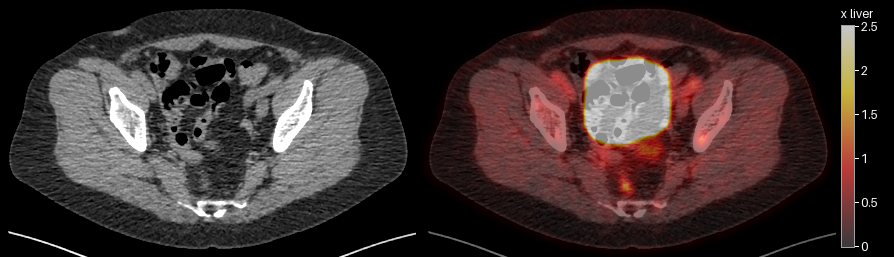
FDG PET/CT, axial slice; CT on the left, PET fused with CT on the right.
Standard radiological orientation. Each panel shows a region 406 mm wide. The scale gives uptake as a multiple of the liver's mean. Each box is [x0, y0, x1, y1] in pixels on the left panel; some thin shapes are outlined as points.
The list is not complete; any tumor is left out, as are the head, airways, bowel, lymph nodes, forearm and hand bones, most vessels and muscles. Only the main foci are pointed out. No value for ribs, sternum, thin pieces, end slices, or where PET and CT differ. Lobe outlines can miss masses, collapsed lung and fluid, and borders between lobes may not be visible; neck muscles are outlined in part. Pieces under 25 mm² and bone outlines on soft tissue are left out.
The slice passes through the pelvis.
[{"structure": "left external iliac or femoral artery", "location": "outline 278,76 281,76 281,82 272,92 269,93 266,90 247,104 246,97 253,89 268,85"}, {"structure": "right external iliac or femoral artery", "location": "[132, 69, 145, 81]"}, {"structure": "left external iliac vein", "location": "[256, 91, 268, 118]"}, {"structure": "right external iliac or femoral vein", "location": "[142, 79, 155, 101]"}, {"structure": "left gluteus maximus", "location": "outline 352,148 355,161 345,175 322,189 284,202 265,215 250,215 247,210 249,203 273,183 284,177 312,173", "uptake": "mean uptake 0.3 times the liver's"}, {"structure": "right gluteus maximus", "location": "outline 61,143 84,159 108,166 122,176 157,186 174,200 178,215 164,218 141,205 79,181 62,167 59,159", "uptake": "mean uptake 0.3 times the liver's"}, {"structure": "left gluteus medius", "location": "[286, 74, 363, 167]", "uptake": "mean uptake 0.4 times the liver's"}, {"structure": "right gluteus medius", "location": "outline 58,79 77,91 84,113 111,150 132,160 137,170 121,169 108,159 84,158 62,144 50,98 50,85", "uptake": "mean uptake 0.4 times the liver's"}, {"structure": "left gluteus minimus", "location": "[298, 80, 331, 138]", "uptake": "mean uptake 0.3 times the liver's"}, {"structure": "right gluteus minimus", "location": "outline 89,88 95,89 104,115 117,128 126,145 113,141 93,121 85,105", "uptake": "mean uptake 0.3 times the liver's"}, {"structure": "left iliopsoas", "location": "[272, 60, 320, 113]", "uptake": "mean uptake 0.4 times the liver's"}, {"structure": "right iliopsoas", "location": "[101, 65, 146, 107]", "uptake": "mean uptake 0.5 times the liver's"}, {"structure": "left ilium", "location": "[273, 80, 312, 152]", "uptake": "mean uptake 0.6 times the liver's"}, {"structure": "right ilium and acetabulum", "location": "[109, 86, 146, 150]", "uptake": "mean uptake 0.6 times the liver's"}, {"structure": "sacrum", "location": "[178, 200, 246, 216]"}]
There is also increased uptake at [165, 58, 249, 143] (peak above 2.5 times the liver's mean, the top of the scale).